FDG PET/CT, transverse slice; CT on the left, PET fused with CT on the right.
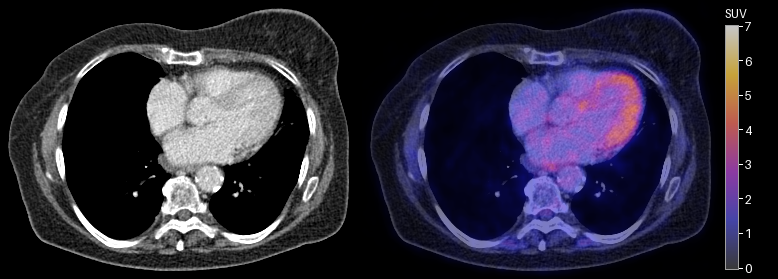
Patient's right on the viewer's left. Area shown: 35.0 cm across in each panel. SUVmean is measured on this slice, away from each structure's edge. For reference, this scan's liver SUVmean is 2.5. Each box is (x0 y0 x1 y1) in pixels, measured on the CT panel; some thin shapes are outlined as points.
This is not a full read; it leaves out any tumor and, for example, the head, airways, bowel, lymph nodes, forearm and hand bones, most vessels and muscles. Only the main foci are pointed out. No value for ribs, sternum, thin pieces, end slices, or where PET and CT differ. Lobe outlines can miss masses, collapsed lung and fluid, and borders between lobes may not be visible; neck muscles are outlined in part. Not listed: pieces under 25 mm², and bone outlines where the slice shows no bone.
Chest.
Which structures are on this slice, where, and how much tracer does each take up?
| Structure | Location | Uptake |
|---|---|---|
| left lower lobe | (210 132 307 234) | SUVmean 0.5, well below the liver |
| right lower lobe | (63 123 169 237) | SUVmean 0.5, well below the liver |
| right middle lobe | (65 54 162 134) | SUVmean 0.3, well below the liver |
| left upper lobe | (268 91 307 143) | - |
| myocardium | outline 256,74 275,81 281,92 281,114 269,139 256,150 239,156 234,149 252,140 267,123 273,107 270,91 264,83 251,83 224,110 213,107 210,101 233,84 | SUVmean 3.2, above the liver |
| left atrium | (166 126 233 162) | SUVmean 1.9, below the liver |
| right atrium | (145 81 184 134) | SUVmean 1.7, below the liver |
| left ventricle | (202 83 272 148) | SUVmean 2.5, similar to the liver |
| right ventricle | (173 66 252 100) | SUVmean 1.7, below the liver |
| aorta | (196 166 222 191) | SUVmean 1.9, below the liver |
| left deep back muscles | (186 232 222 247) | SUVmean 0.9 |
| right deep back muscles | (148 232 178 248) | SUVmean 1.1 |
| left scapula | (304 178 316 199) | - |
| sternum | (167 50 200 64) | - |
| vertebrae (parts of two levels) | (166 178 201 214) and (156 217 215 237) and (177 240 182 250) | SUVmean 1.5 |
| right ribs | (77 57 102 77) and (57 106 67 128) and (57 149 64 179) and outline 76,208 88,224 105,237 116,241 139,240 138,242 127,247 106,245 85,227 77,216 | - |
| left ribs | (274 64 299 85) and (308 109 315 133) and (299 157 307 187) and outline 276,221 278,222 275,227 266,236 255,242 235,241 222,233 258,234 | - |